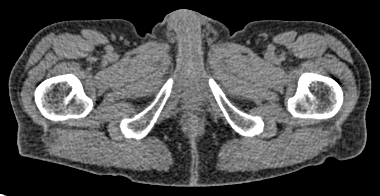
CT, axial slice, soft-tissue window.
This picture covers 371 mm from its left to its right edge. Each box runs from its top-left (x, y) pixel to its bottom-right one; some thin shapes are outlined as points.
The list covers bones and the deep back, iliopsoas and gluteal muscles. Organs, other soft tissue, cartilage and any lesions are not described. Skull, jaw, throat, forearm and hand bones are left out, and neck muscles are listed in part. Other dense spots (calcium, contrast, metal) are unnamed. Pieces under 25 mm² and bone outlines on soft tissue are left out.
Pelvis.
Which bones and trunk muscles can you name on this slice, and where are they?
[{"structure": "left inferior pubic (ischiopubic) ramus and ischium", "location": "outline (210, 78) (234, 108) (261, 118) (262, 128) (258, 134) (245, 136) (231, 127) (208, 85)"}, {"structure": "right inferior pubic (ischiopubic) ramus and ischium", "location": "outline (170, 78) (169, 96) (150, 130) (138, 139) (125, 136) (120, 128) (123, 118) (133, 118) (150, 106)"}, {"structure": "left femur", "location": "(288, 72) to (343, 119)"}, {"structure": "right femur", "location": "(34, 73) to (91, 120)"}, {"structure": "left gluteus maximus", "location": "(220, 129) to (335, 170)"}, {"structure": "right gluteus maximus", "location": "(46, 129) to (170, 168)"}]